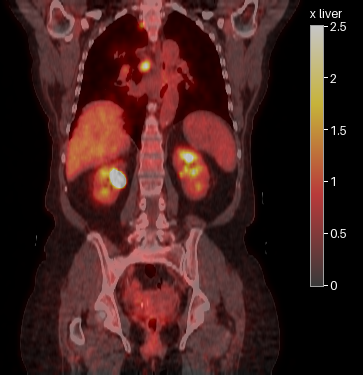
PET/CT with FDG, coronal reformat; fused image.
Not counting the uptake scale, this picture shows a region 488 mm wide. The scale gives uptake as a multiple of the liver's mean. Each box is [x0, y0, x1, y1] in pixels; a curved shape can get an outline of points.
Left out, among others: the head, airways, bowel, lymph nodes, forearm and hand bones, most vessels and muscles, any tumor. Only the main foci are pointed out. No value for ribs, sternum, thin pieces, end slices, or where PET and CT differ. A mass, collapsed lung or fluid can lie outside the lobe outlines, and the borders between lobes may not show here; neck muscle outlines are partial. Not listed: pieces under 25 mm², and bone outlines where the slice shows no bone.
The plane lies in the back part of the trunk.
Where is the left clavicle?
At [203, 12, 210, 18].
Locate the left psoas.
At [165, 175, 177, 211].
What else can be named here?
Right psoas: [121, 175, 137, 224]
Left upper lobe: [165, 12, 220, 68]; mean uptake 0.2 times the liver's
Left gluteus medius: [199, 237, 232, 299]; mean uptake 0.2 times the liver's
Right iliacus: [105, 241, 114, 255]
Left scapula: [218, 19, 223, 27]
Vertebrae (parts of 12 levels): [145, 0, 156, 2] and [140, 0, 161, 11] and [143, 12, 160, 24] and [146, 25, 158, 33] and [150, 116, 154, 121] and [143, 122, 160, 136] and [140, 141, 162, 155] and [138, 156, 164, 174] and [140, 178, 162, 193] and [139, 197, 145, 208] and [159, 197, 164, 208] and [129, 212, 147, 227] and [157, 212, 175, 227] and [128, 231, 174, 246]; mean uptake 0.7 times the liver's
Right gluteus minimus: outline 97,278 100,278 101,281 100,290 98,291 93,305 91,305 90,308 88,308 89,303 91,302 91,297 94,296 97,290
Right clavicle: [88, 9, 100, 18]
Aorta: [159, 81, 178, 127] and [162, 41, 178, 68]; mean uptake 0.7 times the liver's
Right femur: [70, 319, 84, 346] and [95, 309, 104, 321]
Right gluteus medius: [68, 241, 96, 311]; mean uptake 0.3 times the liver's
Left lower lobe: [175, 66, 231, 124]; mean uptake 0.3 times the liver's
Right ilium, acetabulum and ischium: outline 91,231 96,231 96,233 97,234 99,234 99,236 101,237 101,240 102,241 102,243 104,244 104,246 105,247 106,252 108,256 108,258 109,259 115,259 115,265 116,266 117,271 119,272 119,274 118,275 117,280 115,284 115,286 113,287 113,290 112,291 112,296 113,297 113,299 115,303 116,308 117,309 117,315 118,316 119,321 120,322 120,330 121,331 121,336 122,337 126,337 126,340 128,341 128,346 130,347 130,352 127,352 127,350 125,349 124,344 122,340 122,337 121,336 121,334 120,333 116,333 116,331 115,330 110,330 110,328 109,327 105,327 105,325 104,324 105,319 104,318 102,318 102,316 100,315 100,312 99,311 97,311 97,309 95,308 95,303 97,302 97,300 98,299 99,294 101,293 101,291 102,290 102,266 101,265 101,262 100,261 100,259 99,258 99,253 97,252 97,247 96,246 94,246 94,244 93,243 91,243 91,241 90,240 87,240 87,234 90,234 91,233; mean uptake 0.5 times the liver's
Left kidney: [173, 147, 208, 199]; mean uptake 1.2 times the liver's
Right kidney: [93, 162, 125, 205]; mean uptake 1.2 times the liver's
Liver: [66, 94, 130, 180]; mean uptake on this slice 1.1 times the whole liver's mean
Left gluteus minimus: [206, 291, 212, 296]
Right lower lobe: outline 88,69 114,69 115,72 117,69 115,77 111,78 112,86 117,94 121,94 124,91 124,97 147,97 145,105 137,106 140,112 143,109 144,112 139,131 139,146 130,130 132,121 130,112 128,112 127,116 128,124 127,121 124,127 125,109 114,99 108,99 104,93 103,96 98,96 97,99 89,99 88,102 85,102 79,109 78,115 76,115 83,75 and [71, 122, 75, 127]; mean uptake 0.3 times the liver's
Left atrium: [147, 81, 153, 86]
Right ribs: [135, 6, 140, 8] and [116, 9, 125, 18] and [99, 28, 104, 33] and [89, 41, 93, 46] and [83, 53, 86, 58] and [79, 62, 83, 71] and [78, 75, 82, 80] and [75, 87, 79, 96] and [72, 103, 76, 111] and [67, 125, 69, 133] and [61, 153, 64, 161]
Left humerus: [231, 0, 257, 36]; mean uptake 0.2 times the liver's
Right scapula: [81, 19, 87, 27] and [65, 34, 71, 40]
Left ribs: [164, 3, 186, 15] and [161, 12, 163, 15] and [196, 22, 202, 30] and [210, 34, 213, 40] and [216, 44, 220, 52] and [220, 59, 224, 65] and [222, 72, 226, 77] and [226, 84, 229, 93] and [228, 103, 232, 111] and [233, 122, 236, 130] and [238, 150, 240, 158] and [236, 181, 239, 186]
Right upper lobe: outline 122,16 131,16 138,30 145,31 145,43 142,46 137,46 131,36 120,36 118,43 118,37 113,36 111,46 108,43 105,47 105,52 109,53 107,61 104,59 106,68 88,68 85,71 88,53 94,41 97,40 99,34 104,33 105,28 112,25 116,19 121,19 and [108, 62, 116, 68] and [126, 50, 130, 58]; mean uptake 0.3 times the liver's
Spleen: [183, 109, 235, 171]; mean uptake 0.7 times the liver's
Left gluteus maximus: [226, 281, 243, 340]; mean uptake 0.3 times the liver's
Right gluteus maximus: [61, 287, 68, 321]
Sacrum: [116, 244, 184, 274]; mean uptake 0.6 times the liver's
Left ilium, acetabulum and ischium: [179, 228, 208, 349]; mean uptake 0.4 times the liver's
Right humerus: [48, 0, 74, 36]; mean uptake 0.3 times the liver's
On PET there is increased uptake at [182, 153, 194, 161] and [191, 169, 195, 174], in or next to the left kidney (highest among them: peak above 2.5 times the liver's mean, the top of the scale). On PET there is increased uptake at [109, 169, 125, 186], in or next to the right kidney (peak above 2.5 times the liver's mean, the top of the scale).
There is a focus of increased uptake in the chest, right of the midline (peak above 2.5 times the liver's mean, the top of the scale), at [140, 59, 149, 71]. Focal uptake in the lower neck or upper chest, right of the midline, next to the right upper lobe and the spine, at [140, 22, 142, 27]: peak uptake 1.5 times the liver's mean.